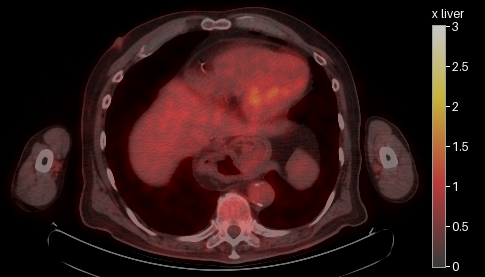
18F-FDG PET/CT, transverse slice; PET fused with CT.
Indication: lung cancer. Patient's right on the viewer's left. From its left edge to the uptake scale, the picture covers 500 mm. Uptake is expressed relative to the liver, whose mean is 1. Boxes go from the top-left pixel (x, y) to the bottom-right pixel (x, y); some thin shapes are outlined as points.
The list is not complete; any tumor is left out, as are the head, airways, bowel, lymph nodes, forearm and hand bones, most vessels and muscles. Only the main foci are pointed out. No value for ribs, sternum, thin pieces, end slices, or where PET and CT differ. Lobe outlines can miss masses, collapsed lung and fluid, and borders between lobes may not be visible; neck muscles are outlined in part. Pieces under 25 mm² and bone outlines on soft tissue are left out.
Lower chest and upper abdomen.
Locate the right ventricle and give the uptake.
At (205, 45) to (279, 100); mean uptake 0.6 times the liver's.
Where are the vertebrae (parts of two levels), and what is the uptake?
At (206, 194) to (258, 247) and (230, 251) to (237, 258); mean uptake 0.8 times the liver's.
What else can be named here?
Left deep back muscles: (239, 239) to (283, 258)
Right deep back muscles: (193, 245) to (227, 257)
Left humerus: (380, 146) to (397, 167); mean uptake 0.1 times the liver's
Inferior vena cava: (183, 126) to (205, 149)
Stomach: (247, 138) to (263, 149)
Right humerus: (36, 149) to (52, 172); mean uptake 0.1 times the liver's
Right atrium: (187, 74) to (210, 98)
Right ribs: (114, 72) to (121, 80) and (102, 96) to (109, 109) and (101, 132) to (105, 149) and (107, 169) to (115, 189) and (127, 209) to (149, 233) and outline (213, 221) (215, 221) (216, 229) (212, 234) (197, 241) (182, 240) (180, 238) (194, 236) (204, 232)
Liver: outline (171, 83) (181, 87) (201, 106) (217, 111) (232, 122) (265, 128) (268, 132) (250, 137) (212, 137) (206, 142) (203, 126) (189, 126) (182, 135) (194, 150) (175, 159) (162, 177) (150, 176) (139, 163) (134, 134) (139, 123) (155, 107) (165, 88); here 0.9 times the whole liver's mean
Left upper lobe: (289, 59) to (337, 123); mean uptake 0.2 times the liver's
Right middle lobe: outline (195, 32) (206, 34) (187, 51) (185, 58) (167, 81) (144, 94) (111, 101) (129, 69) (174, 38); mean uptake 0.1 times the liver's
Right lower lobe: outline (152, 90) (156, 91) (154, 98) (138, 115) (128, 132) (128, 163) (139, 181) (152, 188) (162, 188) (171, 181) (179, 165) (190, 159) (191, 176) (197, 185) (206, 191) (218, 192) (208, 221) (194, 232) (171, 233) (150, 226) (124, 199) (107, 160) (106, 118) (111, 102) (131, 99); mean uptake 0.2 times the liver's
Left ventricle: (260, 62) to (303, 105); mean uptake 0.8 times the liver's
Myocardium: (239, 55) to (309, 123); mean uptake 1.0 times the liver's
Left lower lobe: (260, 118) to (338, 228); mean uptake 0.2 times the liver's
Sternum: (201, 18) to (231, 29)
Left ribs: (314, 54) to (325, 65) and (332, 79) to (338, 91) and (338, 115) to (342, 129) and (339, 149) to (343, 165) and (315, 192) to (333, 221) and (252, 221) to (286, 236)
Aorta: (248, 182) to (274, 206); mean uptake 0.7 times the liver's
Spleen: (285, 150) to (316, 185); mean uptake 0.6 times the liver's